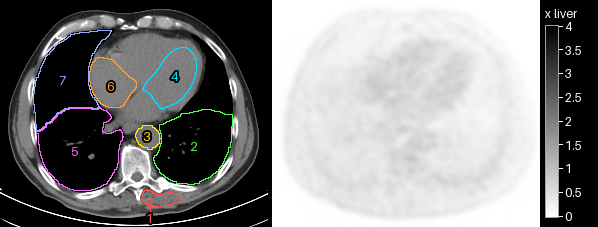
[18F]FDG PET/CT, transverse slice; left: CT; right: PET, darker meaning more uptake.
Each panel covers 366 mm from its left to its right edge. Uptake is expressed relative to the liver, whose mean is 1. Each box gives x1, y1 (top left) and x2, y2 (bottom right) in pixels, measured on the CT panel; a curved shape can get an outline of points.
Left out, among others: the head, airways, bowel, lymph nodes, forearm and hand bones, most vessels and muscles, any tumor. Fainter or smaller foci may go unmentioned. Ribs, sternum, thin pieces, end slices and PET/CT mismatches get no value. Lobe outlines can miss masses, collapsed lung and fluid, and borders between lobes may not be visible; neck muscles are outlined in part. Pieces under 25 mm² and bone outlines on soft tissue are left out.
Chest.
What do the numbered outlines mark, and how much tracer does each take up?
1: left deep back muscles, mean uptake 0.3 times the liver's
2: left lower lobe, mean uptake 0.3 times the liver's
3: aorta, mean uptake 0.6 times the liver's
4: left ventricle, mean uptake 0.6 times the liver's
5: right lower lobe, mean uptake 0.4 times the liver's
6: right atrium, mean uptake 0.7 times the liver's
7: right middle lobe, mean uptake 0.3 times the liver's
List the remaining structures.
Left upper lobe: x1=181 y1=42 x2=232 y2=113; mean uptake 0.2 times the liver's
Myocardium: outline 176,41 188,41 196,46 203,59 203,72 199,87 190,102 179,111 164,113 162,109 176,104 191,88 197,72 197,59 194,53 186,46 176,47 166,54 141,88 138,80 152,58 162,48; mean uptake 0.5 times the liver's
Left atrium: x1=122 y1=90 x2=160 y2=120; mean uptake 0.6 times the liver's
Right ventricle: x1=111 y1=33 x2=175 y2=80; mean uptake 0.6 times the liver's
Right deep back muscles: x1=95 y1=191 x2=134 y2=207; mean uptake 0.4 times the liver's
Sternum: x1=122 y1=24 x2=135 y2=28
Vertebrae (parts of two levels): x1=113 y1=147 x2=162 y2=194 and x1=135 y1=189 x2=141 y2=199; mean uptake 0.6 times the liver's
Right ribs: x1=42 y1=34 x2=60 y2=55 and x1=28 y1=79 x2=33 y2=103 and x1=31 y1=122 x2=36 y2=144 and x1=39 y1=166 x2=59 y2=190 and x1=109 y1=182 x2=116 y2=190 and x1=78 y1=189 x2=104 y2=198
Left ribs: x1=208 y1=40 x2=227 y2=65 and x1=229 y1=79 x2=235 y2=97 and x1=232 y1=118 x2=237 y2=136 and x1=212 y1=157 x2=231 y2=182 and outline 160,177 171,184 190,186 195,189 184,191 173,188 164,188 159,180